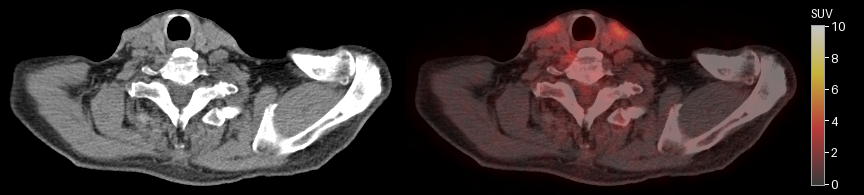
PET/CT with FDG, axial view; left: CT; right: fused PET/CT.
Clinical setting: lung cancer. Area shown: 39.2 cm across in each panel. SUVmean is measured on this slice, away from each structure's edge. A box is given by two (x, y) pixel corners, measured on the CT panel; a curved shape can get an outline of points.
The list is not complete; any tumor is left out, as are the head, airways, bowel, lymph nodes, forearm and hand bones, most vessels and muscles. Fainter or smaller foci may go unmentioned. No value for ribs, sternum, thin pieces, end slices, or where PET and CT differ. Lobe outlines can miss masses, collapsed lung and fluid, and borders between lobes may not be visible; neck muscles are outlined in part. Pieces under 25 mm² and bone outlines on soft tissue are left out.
Level of the thoracic inlet.
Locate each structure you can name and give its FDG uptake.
On this slice:
- Left thyroid lobe: (195, 32)-(205, 49)
- Right thyroid lobe: (153, 31)-(164, 50)
- Left deep back muscles: (188, 120)-(219, 158); SUVmean 1.0
- Right deep back muscles: (138, 109)-(171, 150); SUVmean 1.0
- Left clavicle: (292, 52)-(353, 81); SUVmean 0.5
- Left scapula: outline (365, 56) (378, 70) (380, 89) (363, 109) (326, 128) (301, 148) (279, 153) (263, 138) (255, 145) (265, 110) (274, 107) (272, 119) (277, 129) (274, 130) (282, 137) (303, 131) (344, 97) (354, 81) (355, 59); SUVmean 0.7
- Vertebrae (parts of four levels): (172, 48)-(193, 56) and (189, 52)-(197, 59) and (160, 62)-(207, 82) and (141, 66)-(157, 75) and outline (138, 82) (146, 85) (157, 82) (164, 86) (180, 114) (191, 101) (195, 89) (219, 86) (224, 96) (209, 99) (190, 116) (183, 128) (180, 122) (175, 125) (165, 109) (153, 99) (131, 95) (134, 83) and (203, 109)-(224, 125); SUVmean 1.6
- Left ribs: (216, 83)-(237, 93) and (219, 107)-(239, 118)
There is a focus of increased uptake in the lower neck, left of the midline (peak SUV 4.5 in this picture), at (206, 23)-(221, 39). There is a focus of increased uptake in the lower neck, right of the midline (peak SUV 4.0 in this picture), at (137, 23)-(153, 33).